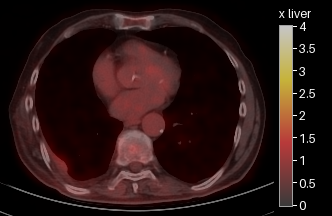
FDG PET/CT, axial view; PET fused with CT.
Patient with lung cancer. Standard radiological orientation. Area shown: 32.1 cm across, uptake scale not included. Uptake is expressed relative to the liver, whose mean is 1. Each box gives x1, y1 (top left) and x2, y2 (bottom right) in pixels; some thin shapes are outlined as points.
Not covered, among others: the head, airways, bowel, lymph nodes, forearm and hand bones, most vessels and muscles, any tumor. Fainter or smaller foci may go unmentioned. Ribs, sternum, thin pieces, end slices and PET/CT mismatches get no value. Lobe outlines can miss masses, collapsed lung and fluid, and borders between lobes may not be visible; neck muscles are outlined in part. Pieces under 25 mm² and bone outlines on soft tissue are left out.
The slice passes through the chest.
On this slice:
- Left lower lobe: x1=154 y1=88 x2=238 y2=182; mean uptake 0.3 times the liver's
- Right lower lobe: x1=36 y1=76 x2=122 y2=182; mean uptake 0.2 times the liver's
- Right middle lobe: x1=37 y1=29 x2=114 y2=92; mean uptake 0.1 times the liver's
- Left upper lobe: x1=139 y1=28 x2=237 y2=104; mean uptake 0.1 times the liver's
- Right upper lobe: x1=73 y1=33 x2=82 y2=37
- Myocardium: x1=143 y1=57 x2=181 y2=94
- Left atrium: x1=111 y1=83 x2=163 y2=119; mean uptake 0.7 times the liver's
- Right atrium: x1=89 y1=53 x2=116 y2=97; mean uptake 0.7 times the liver's
- Left ventricle: x1=138 y1=69 x2=163 y2=89
- Right ventricle: x1=120 y1=42 x2=160 y2=64; mean uptake 0.6 times the liver's
- Aorta: x1=142 y1=112 x2=164 y2=136 and x1=118 y1=66 x2=133 y2=86; mean uptake 0.7 times the liver's
- Left deep back muscles: x1=139 y1=181 x2=176 y2=194
- Right deep back muscles: x1=102 y1=181 x2=131 y2=195
- Sternum: x1=119 y1=15 x2=149 y2=28
- Vertebrae (parts of two levels): x1=118 y1=132 x2=151 y2=165 and outline 121,171 131,174 150,171 156,180 148,177 123,178 112,189 108,188 109,181 114,179 and x1=133 y1=183 x2=136 y2=190; mean uptake 0.6 times the liver's
- Right ribs: x1=30 y1=70 x2=37 y2=85 and x1=25 y1=98 x2=31 y2=112 and x1=33 y1=118 x2=38 y2=132 and x1=41 y1=145 x2=50 y2=170 and x1=66 y1=185 x2=89 y2=193
- Left ribs: x1=227 y1=53 x2=237 y2=68 and x1=239 y1=81 x2=244 y2=94 and x1=239 y1=103 x2=245 y2=117 and x1=234 y1=127 x2=240 y2=147 and x1=191 y1=170 x2=221 y2=189